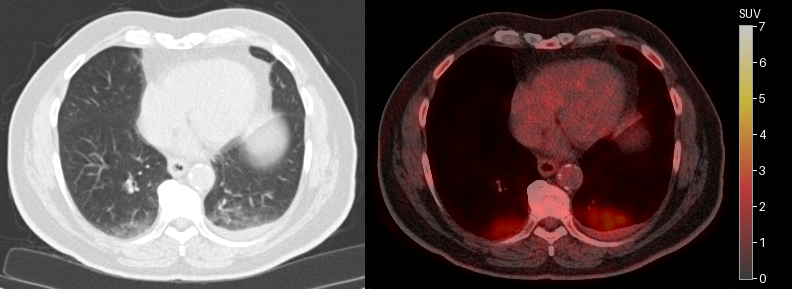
18F-FDG PET/CT, axial view (lung window); CT on the left, PET fused with CT on the right.
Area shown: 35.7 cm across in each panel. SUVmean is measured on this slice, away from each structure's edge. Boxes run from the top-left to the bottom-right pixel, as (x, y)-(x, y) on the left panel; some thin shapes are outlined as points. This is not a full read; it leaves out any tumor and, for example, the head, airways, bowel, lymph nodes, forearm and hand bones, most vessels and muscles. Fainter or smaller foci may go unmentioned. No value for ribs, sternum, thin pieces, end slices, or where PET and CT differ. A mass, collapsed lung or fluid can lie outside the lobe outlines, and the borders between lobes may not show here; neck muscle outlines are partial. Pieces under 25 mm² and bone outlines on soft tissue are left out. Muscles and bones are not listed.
Chest.
[{"structure": "lower lobe of the left lung", "location": "(203, 115)-(304, 236)", "uptake": "mean SUV 0.8"}, {"structure": "lower lobe of the right lung", "location": "(59, 117)-(171, 238)", "uptake": "mean SUV 0.6"}, {"structure": "middle lobe of the right lung", "location": "(57, 46)-(145, 134)", "uptake": "mean SUV 0.3"}, {"structure": "upper lobe of the left lung", "location": "(249, 46)-(304, 116)", "uptake": "mean SUV 0.5"}, {"structure": "heart muscle", "location": "outline (237, 66) (248, 69) (255, 77) (258, 85) (255, 110) (235, 138) (222, 145) (206, 144) (203, 139) (221, 134) (239, 118) (245, 104) (246, 80) (242, 76) (232, 78) (196, 117) (193, 127) (189, 124) (189, 108) (214, 80)", "uptake": "mean SUV 1.2"}, {"structure": "left atrium", "location": "(177, 134)-(198, 151)"}, {"structure": "right atrium", "location": "(140, 86)-(184, 144)", "uptake": "mean SUV 1.4"}, {"structure": "left ventricle", "location": "(194, 77)-(245, 138)", "uptake": "mean SUV 1.4"}, {"structure": "right ventricle", "location": "(162, 57)-(238, 111)", "uptake": "mean SUV 1.4"}, {"structure": "aorta", "location": "(188, 165)-(215, 188)", "uptake": "mean SUV 1.4"}, {"structure": "IVC", "location": "(145, 131)-(156, 144)"}]